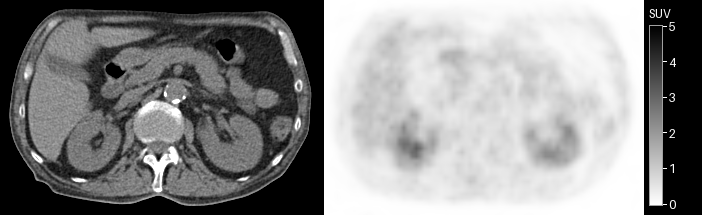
[18F]FDG PET/CT, transverse slice; left: CT; right: PET, darker meaning more uptake.
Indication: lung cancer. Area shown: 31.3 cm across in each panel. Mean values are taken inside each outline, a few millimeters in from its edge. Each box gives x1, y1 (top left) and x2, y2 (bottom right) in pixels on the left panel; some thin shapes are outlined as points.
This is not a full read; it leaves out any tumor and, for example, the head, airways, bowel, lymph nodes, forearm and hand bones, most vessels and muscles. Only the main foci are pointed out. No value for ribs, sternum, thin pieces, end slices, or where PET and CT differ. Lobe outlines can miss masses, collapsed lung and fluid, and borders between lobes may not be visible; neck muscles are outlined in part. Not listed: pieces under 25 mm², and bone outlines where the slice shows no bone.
Abdominal level.
On this slice:
Left adrenal: x1=201 y1=91 x2=210 y2=96
Gallbladder: x1=44 y1=54 x2=88 y2=81; mean SUV 0.9
Left kidney: x1=200 y1=115 x2=262 y2=171; mean SUV 1.6
Right kidney: x1=67 y1=111 x2=120 y2=170; mean SUV 1.8
Liver: outline 72,22 85,23 89,32 108,26 150,29 153,33 110,47 97,45 80,64 57,54 45,54 43,61 50,71 80,80 88,89 88,110 63,139 56,159 49,159 38,151 30,136 27,116 30,85 38,59 55,29; mean SUV 1.0
Pancreas: x1=127 y1=46 x2=225 y2=93; mean SUV 0.9
Stomach with its contents: x1=115 y1=48 x2=151 y2=65; mean SUV 1.3
Aorta: x1=164 y1=79 x2=186 y2=101; mean SUV 0.8
IVC: x1=121 y1=88 x2=143 y2=102
Left paraspinal muscles: x1=166 y1=162 x2=225 y2=193; mean SUV 0.5
Right paraspinal muscles: x1=95 y1=165 x2=150 y2=193; mean SUV 0.6
Left psoas muscle: x1=186 y1=123 x2=191 y2=141
Right psoas muscle: x1=126 y1=131 x2=131 y2=145
Vertebrae (parts of two levels): x1=138 y1=102 x2=180 y2=118 and x1=169 y1=146 x2=180 y2=162 and x1=137 y1=148 x2=146 y2=159 and outline 166,154 170,154 173,161 167,162 163,168 160,190 157,191 152,187 155,169 143,160 146,155 153,155 159,162
Right ribs: x1=20 y1=105 x2=23 y2=116 and x1=30 y1=151 x2=42 y2=162 and x1=72 y1=179 x2=83 y2=181
Left ribs: x1=295 y1=80 x2=302 y2=90 and x1=295 y1=117 x2=300 y2=128 and x1=274 y1=154 x2=282 y2=164